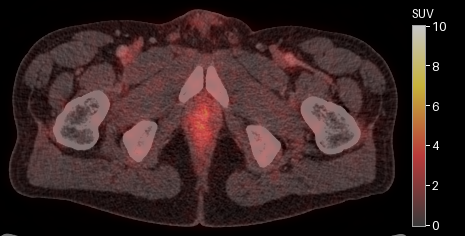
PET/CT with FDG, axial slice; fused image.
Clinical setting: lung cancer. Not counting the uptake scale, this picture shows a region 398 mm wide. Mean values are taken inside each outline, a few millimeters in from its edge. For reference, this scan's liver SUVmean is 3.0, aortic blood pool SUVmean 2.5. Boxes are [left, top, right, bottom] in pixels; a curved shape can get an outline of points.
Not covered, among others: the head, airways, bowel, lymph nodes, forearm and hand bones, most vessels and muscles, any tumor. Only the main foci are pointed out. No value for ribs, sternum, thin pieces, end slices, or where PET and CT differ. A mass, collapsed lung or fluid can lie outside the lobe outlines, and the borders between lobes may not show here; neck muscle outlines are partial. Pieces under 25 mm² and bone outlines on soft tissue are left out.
The slice passes through the pelvis.
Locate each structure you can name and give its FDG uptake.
Outlined structures:
- Left gluteus maximus: [228, 151, 372, 204]; SUVmean about 0.6
- Right gluteus maximus: [37, 148, 178, 198]; SUVmean about 0.6
- Left iliopsoas: [301, 74, 326, 93]; SUVmean about 0.7
- Right iliopsoas: [81, 63, 113, 85]; SUVmean about 0.8
- Left ischium: [247, 125, 280, 167]; SUVmean about 1.5
- Left pubic bone: [205, 65, 229, 110]; SUVmean about 1.6
- Right ischium: [124, 120, 157, 161]; SUVmean about 1.3
- Right pubic bone: [179, 66, 203, 104]; SUVmean about 1.5
- Left femur: [301, 96, 359, 153]; SUVmean about 0.7
- Right femur: [53, 90, 109, 149]; SUVmean about 0.6